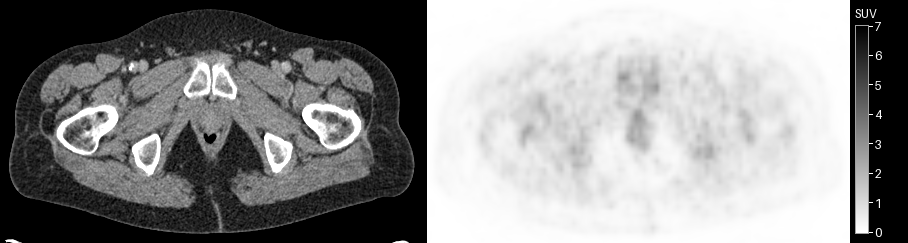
PET/CT with FDG, axial slice; CT on the left, PET in inverted gray scale on the right.
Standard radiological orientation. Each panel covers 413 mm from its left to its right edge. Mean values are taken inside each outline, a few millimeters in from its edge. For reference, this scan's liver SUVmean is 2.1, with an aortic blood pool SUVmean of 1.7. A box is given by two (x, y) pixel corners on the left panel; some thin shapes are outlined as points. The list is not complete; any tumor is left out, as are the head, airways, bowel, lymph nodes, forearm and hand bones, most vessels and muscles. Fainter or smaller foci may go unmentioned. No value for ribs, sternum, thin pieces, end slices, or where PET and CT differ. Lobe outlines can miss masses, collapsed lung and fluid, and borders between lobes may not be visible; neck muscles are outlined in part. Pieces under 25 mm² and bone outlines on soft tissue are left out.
Pelvis.
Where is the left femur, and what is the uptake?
At (302, 103)-(360, 149); SUVmean about 0.9.
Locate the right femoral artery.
At (130, 63)-(136, 70).
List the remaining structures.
Left ischium: (264, 132)-(292, 171); SUVmean about 1.7
Right femur: (57, 104)-(118, 154); SUVmean about 0.9
Right ischium: (133, 134)-(160, 175); SUVmean about 1.6
Left iliopsoas: (296, 82)-(317, 101); SUVmean about 0.9
Left gluteus maximus: (236, 146)-(369, 204); SUVmean about 0.6
Right gluteus maximus: (62, 154)-(190, 205); SUVmean about 0.7
Right hip bone: (184, 60)-(210, 98); SUVmean about 1.9
Left hip bone: (213, 62)-(236, 101); SUVmean about 2.0
Right iliopsoas: (94, 79)-(121, 99); SUVmean about 0.9
Left femoral artery: (284, 63)-(289, 70)